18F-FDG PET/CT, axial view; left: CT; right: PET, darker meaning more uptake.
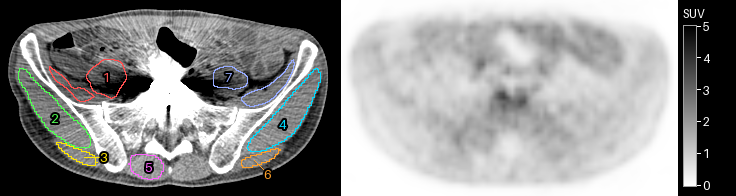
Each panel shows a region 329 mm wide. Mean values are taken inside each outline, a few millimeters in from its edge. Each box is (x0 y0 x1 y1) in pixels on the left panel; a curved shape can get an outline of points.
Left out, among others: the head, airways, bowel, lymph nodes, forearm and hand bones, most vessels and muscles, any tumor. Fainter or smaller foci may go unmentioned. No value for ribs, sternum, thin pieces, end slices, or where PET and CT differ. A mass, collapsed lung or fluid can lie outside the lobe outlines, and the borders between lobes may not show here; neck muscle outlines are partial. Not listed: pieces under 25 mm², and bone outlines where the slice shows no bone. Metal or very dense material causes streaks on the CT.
Pelvic level.
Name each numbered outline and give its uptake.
1: right psoas and iliacus, mean SUV 0.9
2: right gluteus medius, mean SUV 0.8
3: right gluteus maximus, mean SUV 0.8
4: left gluteus medius, mean SUV 0.9
5: right paraspinal muscles, mean SUV 0.8
6: left gluteus maximus, mean SUV 0.8
7: left psoas and iliacus, mean SUV 0.8
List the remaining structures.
Left iliac vein: (198 85 203 90)
Left paraspinal muscles: (175 155 206 179); mean SUV 0.9
Left iliac bone: outline 302,40 309,40 317,48 311,68 247,135 232,167 218,173 208,162 216,140 235,122 239,109 261,108 278,96 295,70; mean SUV 1.2
Right iliac bone: outline 30,32 37,38 44,70 68,98 84,105 103,103 103,119 117,134 126,155 121,170 111,171 105,167 81,118 34,73 21,47 22,38; mean SUV 1.3
Sacrum: (104 89 235 148) and (145 138 192 159); mean SUV 1.8